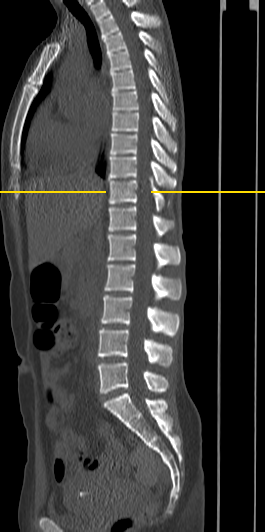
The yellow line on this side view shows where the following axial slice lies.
Level: T11.
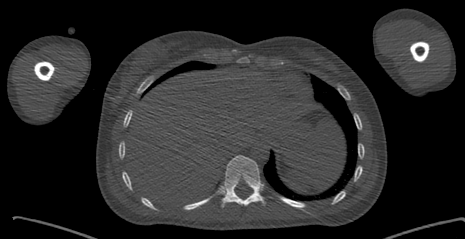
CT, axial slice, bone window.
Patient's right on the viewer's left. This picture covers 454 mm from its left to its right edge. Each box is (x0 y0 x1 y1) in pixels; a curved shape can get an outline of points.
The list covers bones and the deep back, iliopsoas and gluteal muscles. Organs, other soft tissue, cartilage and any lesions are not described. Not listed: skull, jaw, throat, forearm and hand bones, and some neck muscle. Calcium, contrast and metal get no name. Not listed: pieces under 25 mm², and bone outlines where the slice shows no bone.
The T11 vertebra is at (221 156 264 207). Left 6th rib at (338 83 349 99). The left 7th rib is at (353 113 361 128). The left 8th rib is at (358 143 363 158). The left 9th rib is at (355 165 361 181). The left 10th rib is at (332 191 344 204). Left 11th rib at (279 197 304 207). Right 6th rib at (138 76 154 93). Right 7th rib: (124 109 132 127). Right 8th rib at (119 142 124 158). The right 9th rib is at (122 171 132 190). The right 10th rib is at (141 197 157 210). Right 11th rib: (183 198 210 209) and (217 186 224 193). Left humerus at (410 41 429 62). Right humerus at (34 61 54 80). Left deep back muscles at (247 202 294 219). Right deep back muscles at (196 205 238 221).